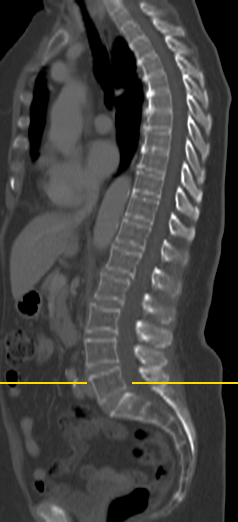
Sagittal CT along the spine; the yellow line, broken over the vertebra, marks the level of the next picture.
The slice is at L5.
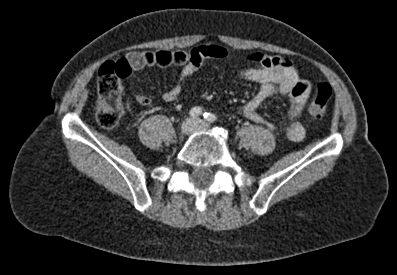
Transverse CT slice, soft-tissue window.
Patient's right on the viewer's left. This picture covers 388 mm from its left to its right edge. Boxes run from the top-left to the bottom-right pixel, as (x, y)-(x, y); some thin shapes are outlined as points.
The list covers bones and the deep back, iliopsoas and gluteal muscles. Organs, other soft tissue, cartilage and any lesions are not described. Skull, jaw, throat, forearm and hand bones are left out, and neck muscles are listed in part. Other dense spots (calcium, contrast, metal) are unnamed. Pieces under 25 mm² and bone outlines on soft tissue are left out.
Anatomy:
L5: (178, 128)-(240, 170) and (212, 178)-(228, 192) and (196, 191)-(205, 209) and (175, 181)-(192, 190)
Left iliac bone: outline (333, 131) (342, 136) (339, 152) (316, 158) (298, 170) (272, 193) (265, 212) (256, 214) (250, 201) (261, 179) (300, 161)
Right iliac bone: outline (69, 111) (77, 113) (107, 150) (142, 170) (146, 192) (151, 199) (151, 204) (143, 212) (136, 209) (126, 179) (105, 157) (83, 141) (64, 135) (62, 118)
Sacrum: (152, 167)-(183, 181) and (235, 173)-(249, 186)
Left paraspinal muscles: (209, 196)-(249, 227)
Right paraspinal muscles: (153, 191)-(194, 226)
Left gluteus medius: outline (324, 156) (334, 159) (334, 166) (325, 177) (286, 200) (273, 201) (279, 188)
Right gluteus medius: outline (66, 141) (80, 142) (111, 165) (128, 187) (129, 197) (122, 197) (82, 172) (67, 155)
Left psoas muscle: (238, 125)-(272, 153)
Left iliacus muscle: outline (310, 144) (309, 149) (291, 163) (275, 170) (269, 169) (270, 165) (287, 154)
Right psoas muscle: (139, 116)-(174, 147)
Right iliacus muscle: outline (93, 131) (105, 134) (107, 138) (128, 147) (137, 161) (127, 160) (104, 146)